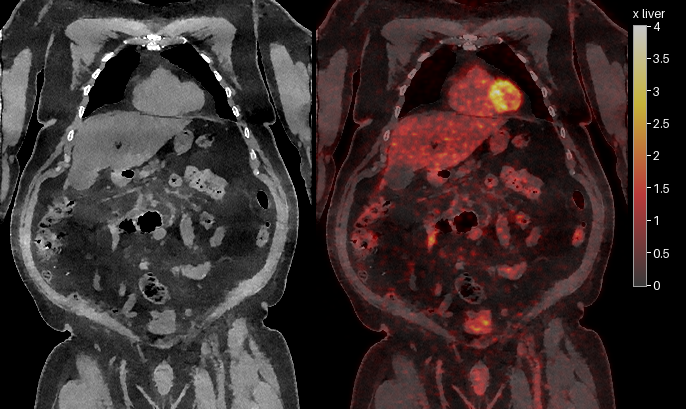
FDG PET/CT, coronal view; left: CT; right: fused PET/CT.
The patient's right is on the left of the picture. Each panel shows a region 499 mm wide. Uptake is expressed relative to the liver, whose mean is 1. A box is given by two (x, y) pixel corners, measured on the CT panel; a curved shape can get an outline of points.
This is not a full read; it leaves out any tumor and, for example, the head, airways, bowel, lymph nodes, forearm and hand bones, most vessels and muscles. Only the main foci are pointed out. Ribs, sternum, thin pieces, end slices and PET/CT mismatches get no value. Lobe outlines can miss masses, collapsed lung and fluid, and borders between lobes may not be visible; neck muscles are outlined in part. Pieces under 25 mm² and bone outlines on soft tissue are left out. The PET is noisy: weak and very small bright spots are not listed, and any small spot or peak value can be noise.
The plane lies in the front part of the trunk.
Structures:
Urinary bladder: (147, 310)-(174, 333); peak uptake 2.6 times the liver's mean
Gallbladder: (70, 181)-(81, 189)
Liver: (63, 111)-(188, 188); mean uptake on this slice 0.9 times the whole liver's mean
Right middle lobe: (82, 71)-(129, 114); mean uptake 0.1 times the liver's
Left upper lobe: outline (183, 43) (191, 44) (207, 61) (209, 68) (225, 91) (226, 100) (235, 115) (234, 118) (224, 117) (219, 114) (214, 95) (201, 81) (193, 73) (161, 54) (161, 50); mean uptake 0.2 times the liver's
Right upper lobe: (97, 49)-(139, 75); mean uptake 0.2 times the liver's
Pancreas: (135, 159)-(165, 178); mean uptake 0.6 times the liver's
Stomach: (174, 129)-(193, 153); mean uptake 0.8 times the liver's
Myocardium: (175, 81)-(204, 112); mean uptake 2.8 times the liver's
Left ventricle: (185, 90)-(199, 105)
Right ventricle: (133, 68)-(182, 115); mean uptake 1.1 times the liver's
Sternum: (146, 34)-(160, 49)
Right ribs: (102, 53)-(114, 60) and (92, 69)-(99, 78) and (84, 86)-(90, 94) and (79, 106)-(83, 117) and (68, 130)-(73, 140)
Left ribs: (182, 38)-(184, 43) and (200, 54)-(209, 63) and (214, 71)-(220, 80) and (225, 88)-(229, 97) and (232, 106)-(238, 115) and (244, 128)-(248, 137) and (250, 150)-(255, 158)
On PET there is increased uptake at (158, 328)-(163, 329) and (166, 320)-(171, 324), in or next to the urinary bladder (brightest of these: peak uptake 2.6 times the liver's mean).